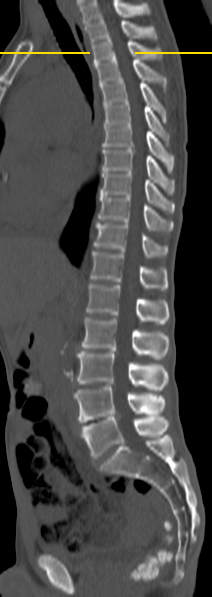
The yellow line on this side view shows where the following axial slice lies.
Level: T3.
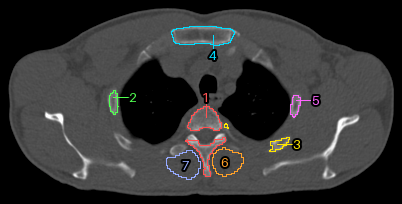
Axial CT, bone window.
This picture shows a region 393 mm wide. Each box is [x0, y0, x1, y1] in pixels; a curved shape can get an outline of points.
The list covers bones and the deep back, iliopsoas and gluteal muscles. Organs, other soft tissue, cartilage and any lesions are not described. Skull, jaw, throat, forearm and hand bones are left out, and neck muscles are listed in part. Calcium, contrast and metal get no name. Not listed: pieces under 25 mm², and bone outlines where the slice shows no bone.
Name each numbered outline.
1: T3 vertebra
2: right 2nd rib
3: left 3rd rib
4: sternum
5: left 2nd rib
6: left deep back muscles
7: right deep back muscles
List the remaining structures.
Part of T4: [170, 145, 184, 154] and [187, 135, 196, 139] and [216, 134, 224, 138]
Left 1st rib: [252, 50, 272, 69]
Right 1st rib: [136, 46, 149, 65]
Right 3rd rib: [115, 133, 131, 149]
Left clavicle: [227, 46, 235, 54]
Left scapula: outline 352,114 356,114 358,120 341,131 327,162 334,176 322,177 325,163 319,158 264,173 264,169 277,162 308,158 321,152 331,141 338,119
Right scapula: outline 46,111 63,115 67,137 85,156 98,154 101,157 101,154 112,162 125,161 135,169 133,175 99,163 89,168 85,178 74,176 72,173 81,167 82,161 66,141 61,126 45,117